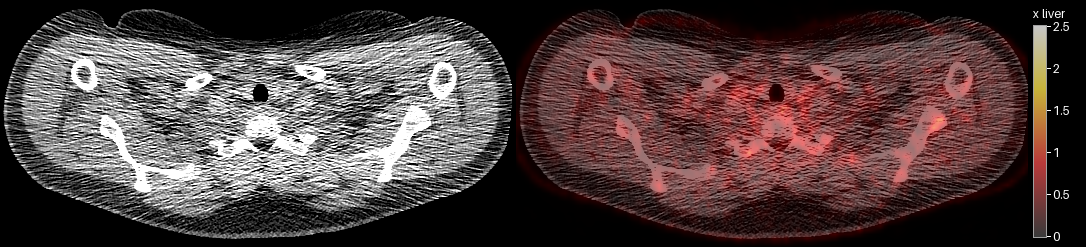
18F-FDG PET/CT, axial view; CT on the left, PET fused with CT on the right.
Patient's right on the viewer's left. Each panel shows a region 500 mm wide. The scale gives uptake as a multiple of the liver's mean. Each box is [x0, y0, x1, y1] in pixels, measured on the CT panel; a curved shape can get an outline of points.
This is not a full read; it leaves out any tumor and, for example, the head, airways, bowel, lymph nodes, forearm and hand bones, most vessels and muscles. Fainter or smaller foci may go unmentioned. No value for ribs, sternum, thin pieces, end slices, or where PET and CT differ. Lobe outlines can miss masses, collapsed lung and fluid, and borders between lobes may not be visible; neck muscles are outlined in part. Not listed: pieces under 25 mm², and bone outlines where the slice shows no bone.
Lower neck and top of the chest.
Left lobe of the thyroid at [260, 75, 280, 98]. Right lobe of the thyroid at [241, 76, 259, 98]. The left paraspinal muscles are at [269, 152, 299, 185], about 0.4 x liver. Right paraspinal muscles [226, 154, 256, 187]: about 0.4 x liver. Left clavicle [294, 64, 325, 80]: about 0.4 x liver. Right clavicle, [186, 73, 212, 90], about 0.5 x liver. Left humerus [428, 61, 456, 102]: about 0.4 x liver. Right humerus [71, 58, 97, 91]: about 0.5 x liver. Left scapula, outline 410,106 423,108 430,123 410,137 407,149 392,166 391,177 378,181 382,168 373,152 389,144, about 0.6 x liver. The right scapula is at outline 106,115 118,123 129,153 139,162 155,168 188,170 188,173 169,178 152,172 149,174 150,190 137,189 133,168 122,158 115,142 99,130 100,120, about 0.5 x liver. Vertebrae (parts of two levels) [246, 115, 277, 133] and outline 277,128 279,129 278,135 291,137 292,140 302,143 307,151 298,154 288,148 274,145 277,137 266,134 and [246, 131, 254, 136] and [218, 138, 257, 156]: about 0.8 x liver. Right rib at [211, 141, 222, 145]. Left rib at [297, 133, 316, 144].